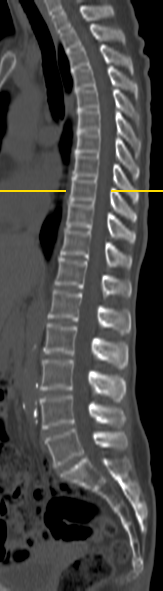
Sagittal CT along the spine; the yellow line, broken over the vertebra, marks the level of the next picture.
The line runs through the body of T9.
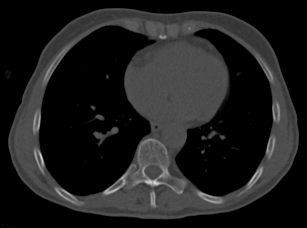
Transverse CT slice, bone window.
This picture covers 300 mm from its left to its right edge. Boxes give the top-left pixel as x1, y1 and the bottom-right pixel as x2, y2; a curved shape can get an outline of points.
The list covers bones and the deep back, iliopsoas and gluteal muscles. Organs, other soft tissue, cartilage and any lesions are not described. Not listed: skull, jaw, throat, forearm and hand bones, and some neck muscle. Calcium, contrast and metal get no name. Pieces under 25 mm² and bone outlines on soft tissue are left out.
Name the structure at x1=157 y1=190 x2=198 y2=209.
Left deep back muscles.
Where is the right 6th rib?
At x1=33 y1=111 x2=39 y2=135.
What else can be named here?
Right deep back muscles: x1=111 y1=188 x2=149 y2=205
Part of T8: x1=150 y1=190 x2=155 y2=205
Left 5th rib: x1=256 y1=57 x2=273 y2=82
Right 9th rib: x1=103 y1=165 x2=136 y2=193
Left 6th rib: x1=273 y1=102 x2=279 y2=122
Left 9th rib: x1=196 y1=191 x2=222 y2=202 and x1=179 y1=180 x2=185 y2=186
T9 vertebra: x1=126 y1=139 x2=182 y2=193
Right 5th rib: x1=43 y1=49 x2=65 y2=84
Left 8th rib: x1=239 y1=168 x2=262 y2=195
Right 7th rib: x1=34 y1=148 x2=44 y2=175
Left 7th rib: x1=267 y1=136 x2=273 y2=159
Right 8th rib: x1=56 y1=188 x2=82 y2=204